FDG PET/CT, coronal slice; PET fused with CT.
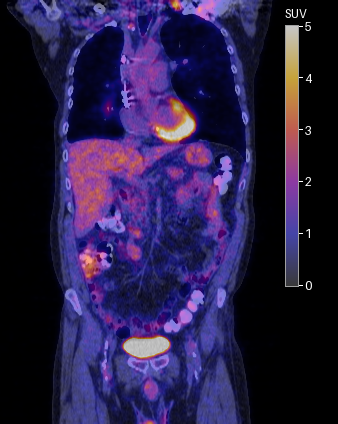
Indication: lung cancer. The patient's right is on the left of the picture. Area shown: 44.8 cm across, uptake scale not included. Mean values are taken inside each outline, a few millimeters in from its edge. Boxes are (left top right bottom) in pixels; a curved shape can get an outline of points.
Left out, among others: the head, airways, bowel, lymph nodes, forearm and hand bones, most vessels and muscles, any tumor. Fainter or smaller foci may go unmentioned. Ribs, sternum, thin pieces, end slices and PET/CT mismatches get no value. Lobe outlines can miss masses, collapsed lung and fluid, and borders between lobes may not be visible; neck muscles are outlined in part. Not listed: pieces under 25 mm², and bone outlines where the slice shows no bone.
The plane lies in the middle of the trunk.
Bladder (123 336 170 359): peak above the display maximum of SUV 5. Liver, (68 141 176 237), mean SUV 2.3. Lower lobe of the left lung, (181 109 244 157), mean SUV 0.3, well below the liver. Lower lobe of the right lung, (68 126 121 142), mean SUV 0.4, well below the liver. Middle lobe of the right lung (67 94 122 138): mean SUV 0.4, well below the liver. Upper lobe of the left lung, (161 13 238 127), mean SUV 0.4, well below the liver. Upper lobe of the right lung (72 26 122 100): mean SUV 0.4, well below the liver. Pancreas (125 191 148 226) and (166 165 184 179): mean SUV 1.7, below the liver. Stomach with its contents, (183 143 212 166), mean SUV 2.3, similar to the liver. The right lobe of the thyroid is at (131 9 137 18). Heart muscle outline 174,105 189,111 196,122 196,130 182,140 163,140 155,134 155,129 163,135 180,135 188,128 188,122 185,118 180,113 171,110: mean SUV 4.4, above the liver. The left atrium is at (146 105 168 127), mean SUV 1.9, below the liver. Right atrium, (120 103 148 136), mean SUV 1.4, below the liver. Left ventricle, (157 109 187 134), mean SUV 3.2, above the liver. Aorta, (131 45 159 108), mean SUV 1.7, below the liver. Left external iliac or femoral artery (188 336 200 370): mean SUV 1.2, below the liver. The right external iliac or femoral artery is at (105 332 111 348). Right femoral artery: (101 360 105 370). The left femoral vein is at (183 341 193 369). Right external iliac or femoral vein: (108 340 116 369). The IVC is at (120 133 140 147), mean SUV 1.6, below the liver. Portal or splenic vein outline 120,167 127,173 145,180 147,187 138,187 118,175 108,175 106,173 108,169 119,169 and (162 178 168 187): mean SUV 1.7, below the liver. The pulmonary artery is at (147 62 166 91), mean SUV 1.7, below the liver. Left iliopsoas muscle (200 300 215 354): mean SUV 1.0. Right iliopsoas muscle (82 310 103 365): mean SUV 1.0. Left pubis, (150 355 168 372), mean SUV 1.3. Left iliac bone at (216 287 225 307). Right pubis (127 356 148 372): mean SUV 1.3. Right iliac bone, (65 287 81 314), mean SUV 1.2. Right clavicle at (94 4 104 12). Right humerus, (40 0 60 20), mean SUV 0.5. Right ribs: (105 21 115 25) and (86 34 93 38) and (73 49 78 55) and (69 68 72 74) and (68 86 72 95) and (68 99 72 108) and (63 122 67 134) and (62 148 66 160) and (65 178 69 188) and (67 203 70 211). Left ribs: (183 9 193 14) and (204 17 213 22) and (220 28 226 35) and (227 45 231 53) and (230 66 236 72) and (235 86 238 95) and (242 113 246 125) and (246 148 248 160) and (239 178 244 188).
There is a focus of increased uptake in the lower neck, left of the midline (SUV up to 4.3 here), at (172 2 178 8).